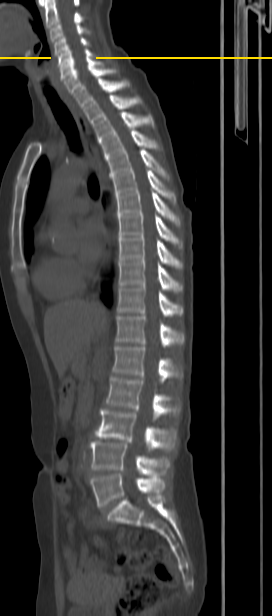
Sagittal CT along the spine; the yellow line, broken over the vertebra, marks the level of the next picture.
The line crosses the C5 vertebral body.
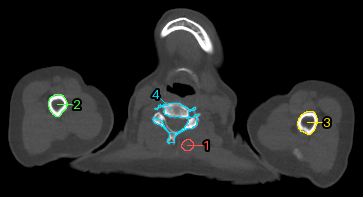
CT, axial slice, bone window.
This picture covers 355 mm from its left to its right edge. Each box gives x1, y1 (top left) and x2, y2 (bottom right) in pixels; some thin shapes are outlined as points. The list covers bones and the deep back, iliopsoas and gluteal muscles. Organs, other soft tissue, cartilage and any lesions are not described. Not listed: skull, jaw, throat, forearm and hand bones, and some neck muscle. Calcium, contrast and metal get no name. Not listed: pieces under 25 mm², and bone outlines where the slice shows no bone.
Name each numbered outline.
1: left deep back muscles (part)
2: right humerus
3: left humerus
4: C5 vertebra
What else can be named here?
Part of C6: x1=154 y1=112 x2=162 y2=119